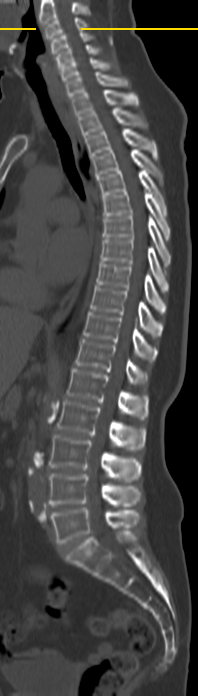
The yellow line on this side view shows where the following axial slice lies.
The slice is at C3.
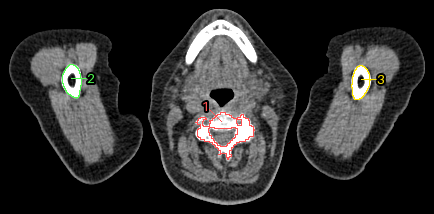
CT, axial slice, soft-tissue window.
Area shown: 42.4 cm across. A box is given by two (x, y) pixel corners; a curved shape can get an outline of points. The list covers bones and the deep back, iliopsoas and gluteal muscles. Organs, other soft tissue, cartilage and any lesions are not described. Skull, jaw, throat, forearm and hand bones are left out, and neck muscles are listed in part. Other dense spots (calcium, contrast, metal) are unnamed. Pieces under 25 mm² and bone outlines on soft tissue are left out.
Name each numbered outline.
1: C3
2: right humerus
3: left humerus